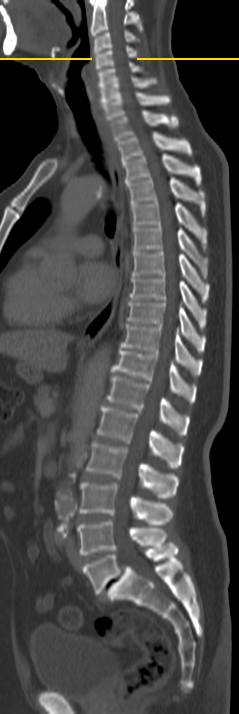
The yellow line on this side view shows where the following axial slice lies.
Level: C4.
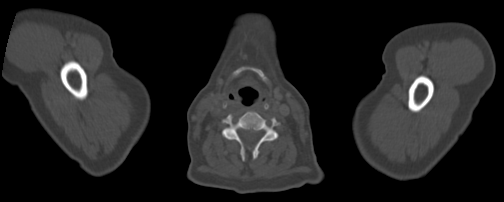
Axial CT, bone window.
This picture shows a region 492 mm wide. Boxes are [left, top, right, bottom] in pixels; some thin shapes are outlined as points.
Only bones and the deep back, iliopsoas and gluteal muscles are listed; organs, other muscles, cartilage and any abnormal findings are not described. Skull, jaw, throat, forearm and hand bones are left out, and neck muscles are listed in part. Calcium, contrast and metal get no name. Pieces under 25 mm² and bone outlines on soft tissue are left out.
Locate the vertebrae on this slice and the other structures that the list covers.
Anatomy:
C4: outline 245,113 258,114 266,120 264,124 267,126 272,125 272,119 280,124 272,128 277,138 261,142 255,158 252,151 265,135 264,129 236,128 235,133 244,149 242,161 241,145 222,135 222,131 230,127 222,120 231,116 231,124 235,125
Left humerus: [408, 74, 433, 111]
Right humerus: [60, 60, 87, 99]